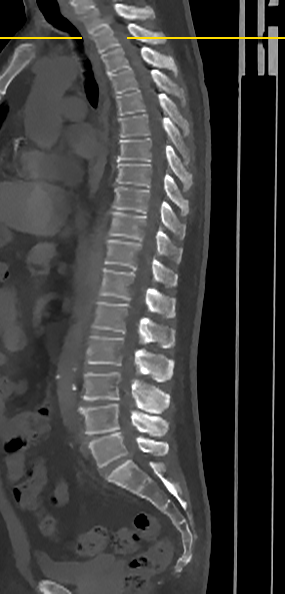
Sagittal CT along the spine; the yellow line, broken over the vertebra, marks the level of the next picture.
The line crosses the T2 vertebral body.
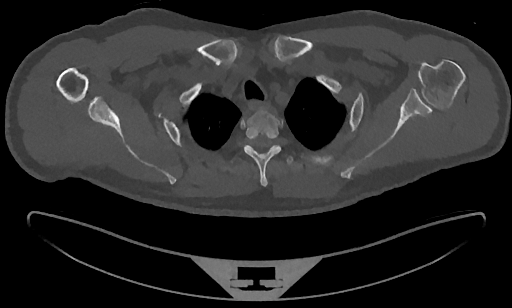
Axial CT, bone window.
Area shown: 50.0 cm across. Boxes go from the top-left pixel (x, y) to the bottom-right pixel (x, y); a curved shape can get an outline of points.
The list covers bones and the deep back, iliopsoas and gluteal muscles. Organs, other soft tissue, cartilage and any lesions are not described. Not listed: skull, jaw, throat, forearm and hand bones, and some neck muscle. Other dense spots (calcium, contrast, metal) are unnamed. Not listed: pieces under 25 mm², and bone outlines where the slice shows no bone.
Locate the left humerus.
At (419, 59) to (466, 108).
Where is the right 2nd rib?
At (160, 113) to (179, 144).
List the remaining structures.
Right 1st rib: (178, 82) to (202, 102)
Left 1st rib: (315, 74) to (340, 92)
Right humerus: (57, 67) to (88, 101)
Right clavicle: (196, 39) to (237, 65)
Left clavicle: (275, 36) to (312, 60)
T2 vertebra: (246, 111) to (277, 138) and outline (277, 147) (280, 148) (279, 152) (275, 153) (265, 165) (267, 184) (261, 186) (260, 168) (257, 162) (244, 152) (244, 148) (254, 150) (258, 154) (265, 154) (271, 148)
Right scapula: outline (92, 99) (99, 99) (119, 118) (123, 138) (134, 154) (172, 176) (175, 179) (172, 183) (162, 172) (133, 157) (114, 129) (106, 128) (90, 117) (89, 102)
Left deep back muscles: (268, 157) to (297, 186)
Left 3rd rib: (301, 154) to (337, 164)
Left 2nd rib: (351, 91) to (364, 129)
Right deep back muscles: (224, 157) to (257, 186)
Part of T3: (286, 156) to (293, 164) and (231, 157) to (236, 163)
Left scapula: outline (413, 89) (432, 105) (432, 112) (410, 118) (383, 147) (358, 164) (349, 178) (344, 177) (342, 173) (348, 167) (390, 138) (398, 126) (401, 105)